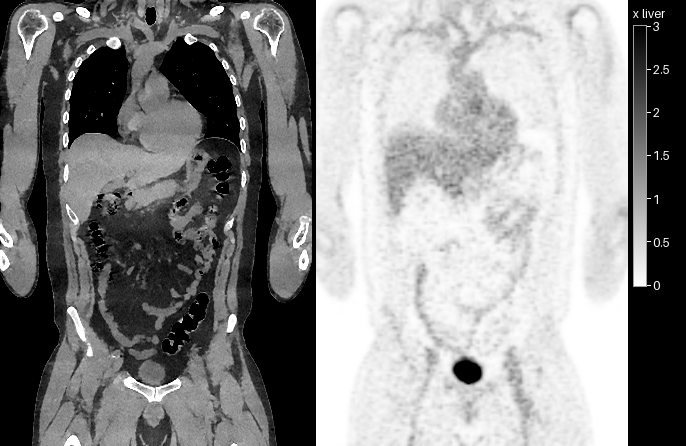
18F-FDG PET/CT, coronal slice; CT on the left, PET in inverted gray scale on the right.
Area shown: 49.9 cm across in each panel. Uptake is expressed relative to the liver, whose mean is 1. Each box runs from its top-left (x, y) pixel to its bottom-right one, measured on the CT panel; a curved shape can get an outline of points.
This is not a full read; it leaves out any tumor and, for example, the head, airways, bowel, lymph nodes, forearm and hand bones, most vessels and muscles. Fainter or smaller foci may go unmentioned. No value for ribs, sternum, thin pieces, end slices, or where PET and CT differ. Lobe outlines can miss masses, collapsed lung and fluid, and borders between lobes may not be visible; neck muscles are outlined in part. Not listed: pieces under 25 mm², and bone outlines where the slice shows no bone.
The plane lies in the front part of the trunk.
Urinary bladder, (138, 360) to (165, 384), peak above 3 times the liver's mean, the top of the scale. The gallbladder is at (103, 182) to (115, 190). Liver (67, 131) to (190, 221): here 1.0 times the whole liver's mean. The left lower lobe is at (225, 136) to (239, 148). The right lower lobe is at (68, 129) to (94, 145). The right middle lobe is at (68, 90) to (122, 135), mean uptake 0.2 times the liver's. Left upper lobe, (160, 37) to (239, 138), mean uptake 0.2 times the liver's. Right upper lobe (71, 46) to (126, 94): mean uptake 0.2 times the liver's. The pancreas is at (133, 179) to (178, 206), mean uptake 0.6 times the liver's. The stomach is at (180, 149) to (209, 193), mean uptake 0.4 times the liver's. The left thyroid lobe is at (156, 0) to (163, 21). Right thyroid lobe at (138, 0) to (144, 15). Myocardium, outline (166, 99) (187, 100) (199, 111) (203, 126) (201, 127) (199, 138) (194, 143) (181, 144) (161, 133) (155, 111) (161, 102), mean uptake 0.8 times the liver's. The right atrium is at (116, 95) to (142, 135), mean uptake 0.7 times the liver's. Left ventricle, (167, 104) to (196, 139), mean uptake 0.9 times the liver's. Right ventricle (139, 111) to (180, 150): mean uptake 0.9 times the liver's. The aorta is at (131, 52) to (151, 84) and (138, 94) to (151, 108), mean uptake 0.8 times the liver's. Left external iliac or femoral artery at outline (192, 352) (195, 352) (203, 362) (204, 375) (207, 382) (207, 393) (205, 393) (202, 388) (202, 376) (197, 369). The right external iliac or femoral artery is at (110, 350) to (118, 358). The left external iliac or femoral vein is at (188, 361) to (201, 390), mean uptake 1.0 times the liver's. Right external iliac or femoral vein, (112, 355) to (121, 373), mean uptake 0.9 times the liver's. Portal and splenic vein at (127, 172) to (131, 175). Main pulmonary artery, (145, 72) to (168, 99), mean uptake 0.9 times the liver's. Right gluteus minimus at (70, 326) to (74, 336). Left iliopsoas (205, 329) to (223, 383): mean uptake 0.3 times the liver's. The right iliopsoas is at (80, 327) to (109, 403), mean uptake 0.3 times the liver's. Left pubic bone (154, 379) to (179, 400): mean uptake 0.6 times the liver's. Left ilium: (226, 314) to (235, 331). Right pubic bone, (123, 375) to (153, 400), mean uptake 0.6 times the liver's. Right ilium outline (69, 306) (74, 307) (76, 310) (82, 327) (84, 340) (82, 340) (77, 333) (74, 321) (67, 311) (67, 307) and (86, 346) to (90, 355): mean uptake 0.5 times the liver's. The left clavicle is at (210, 4) to (223, 14). The right clavicle is at (77, 6) to (89, 15). Left femur at (231, 442) to (237, 445). Right femur (65, 435) to (79, 445): mean uptake 0.2 times the liver's. Left humerus, (253, 7) to (284, 55), mean uptake 0.2 times the liver's. Right humerus, (18, 7) to (47, 58), mean uptake 0.2 times the liver's. Left scapula: (241, 10) to (249, 18). Right scapula: (53, 11) to (62, 19). Right ribs: (107, 37) to (120, 49) and (87, 46) to (95, 53) and (75, 57) to (81, 66) and (68, 71) to (74, 80) and (65, 89) to (69, 99) and (63, 111) to (67, 123) and (63, 134) to (67, 146) and (63, 165) to (67, 181) and (66, 205) to (78, 224). The left ribs are at (183, 35) to (196, 44) and (209, 44) to (215, 50) and (221, 61) to (228, 68) and (230, 75) to (234, 84) and (235, 95) to (239, 105) and (240, 119) to (243, 129) and (240, 140) to (245, 151) and (241, 171) to (245, 186) and (228, 220) to (231, 226).